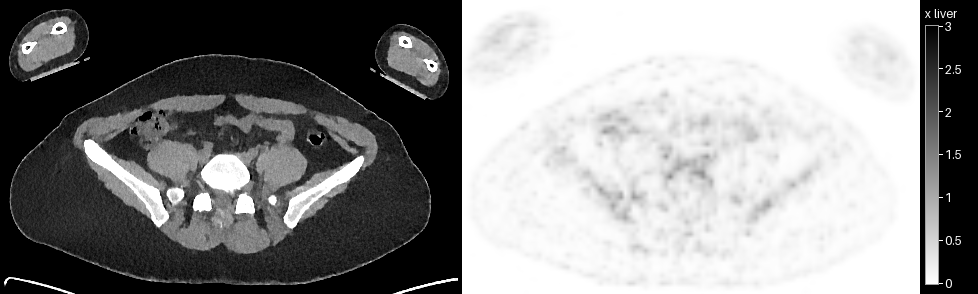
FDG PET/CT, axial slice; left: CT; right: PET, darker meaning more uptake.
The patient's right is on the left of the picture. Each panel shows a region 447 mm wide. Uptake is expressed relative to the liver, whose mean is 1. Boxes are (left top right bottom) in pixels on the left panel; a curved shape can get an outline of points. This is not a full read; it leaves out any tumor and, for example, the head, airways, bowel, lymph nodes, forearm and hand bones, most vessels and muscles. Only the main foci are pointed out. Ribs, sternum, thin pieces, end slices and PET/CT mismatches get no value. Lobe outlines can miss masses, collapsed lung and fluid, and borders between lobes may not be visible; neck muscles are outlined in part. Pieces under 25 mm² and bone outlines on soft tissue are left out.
Level of the iliac crests.
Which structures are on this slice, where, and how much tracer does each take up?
On this slice:
Left iliac artery: (250 149 258 157)
Right iliac artery: (203 142 212 151)
Left iliac vein: (239 152 252 165)
Right iliac vein: (197 150 210 163)
Left deep back muscles: (228 218 282 251); mean uptake 0.2 times the liver's
Right deep back muscles: (168 210 218 248); mean uptake 0.2 times the liver's
Left gluteus medius: (305 189 344 217)
Right gluteus medius: outline 91,162 129,187 144,204 145,214 140,214 103,185 91,171; mean uptake 0.2 times the liver's
Left psoas: (256 146 302 185); mean uptake 0.1 times the liver's
Left iliopsoas: (297 179 312 189)
Right psoas: (148 141 195 178); mean uptake 0.2 times the liver's
Right iliacus: outline 114,156 135,162 156,180 146,181 137,177 123,168
Left ilium: outline 358,155 363,155 363,162 356,174 318,197 300,215 293,228 284,223 292,198 316,188; mean uptake 0.6 times the liver's
Right ilium: outline 86,138 93,140 126,172 159,192 168,215 164,223 155,225 146,204 111,171 89,159 83,148; mean uptake 0.6 times the liver's
Sacrum: (166 188 184 203) and (194 194 208 203) and (240 195 253 205) and (267 195 276 205)
Vertebra: (201 155 250 188) and (200 201 210 211) and (237 201 247 213); mean uptake 0.8 times the liver's